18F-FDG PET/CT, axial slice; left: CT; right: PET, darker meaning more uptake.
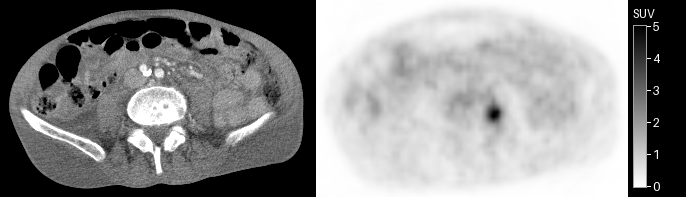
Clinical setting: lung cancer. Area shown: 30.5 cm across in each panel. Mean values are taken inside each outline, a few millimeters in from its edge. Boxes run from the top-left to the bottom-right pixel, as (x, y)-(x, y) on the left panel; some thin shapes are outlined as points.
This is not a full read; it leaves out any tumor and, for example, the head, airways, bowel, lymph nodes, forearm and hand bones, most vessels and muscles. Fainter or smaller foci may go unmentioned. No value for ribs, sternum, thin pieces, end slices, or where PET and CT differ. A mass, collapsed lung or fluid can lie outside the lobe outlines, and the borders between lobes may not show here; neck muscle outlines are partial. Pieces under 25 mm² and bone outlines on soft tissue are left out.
Lower abdomen, at the iliac crests.
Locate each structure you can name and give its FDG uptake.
On this slice:
Left common iliac artery: (155, 69)-(163, 77)
Right common iliac artery: (140, 64)-(150, 75)
Left deep back muscles: (167, 145)-(223, 182); SUVmean 0.6
Right deep back muscles: (104, 146)-(153, 185); SUVmean 0.5
Right gluteus medius: (63, 144)-(82, 157)
Left psoas: (186, 82)-(210, 122); SUVmean 0.7
Right psoas: (95, 87)-(125, 128); SUVmean 0.7
Left ilium: outline (268, 112) (273, 112) (273, 115) (264, 125) (240, 138) (234, 145) (226, 142) (229, 133) (248, 126)
Right ilium: outline (20, 107) (57, 129) (90, 139) (103, 150) (102, 160) (98, 162) (71, 143) (38, 131) (29, 125); SUVmean 0.7
Vertebrae (parts of two levels): (128, 87)-(187, 125) and (174, 127)-(185, 134) and (128, 129)-(142, 142) and (164, 132)-(183, 151) and outline (138, 135) (150, 139) (151, 149) (154, 152) (155, 147) (159, 149) (159, 172) (155, 168) (154, 152) (141, 151) (131, 143) (132, 138); SUVmean 1.6 outside the focus
Focal uptake in the spine, at (174, 109)-(182, 119): peak above SUV 5, the top of the scale.